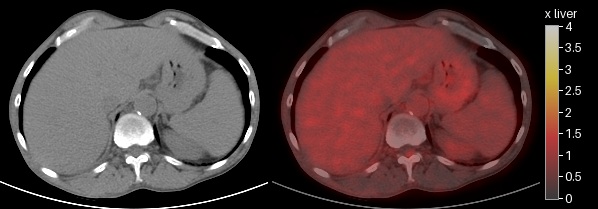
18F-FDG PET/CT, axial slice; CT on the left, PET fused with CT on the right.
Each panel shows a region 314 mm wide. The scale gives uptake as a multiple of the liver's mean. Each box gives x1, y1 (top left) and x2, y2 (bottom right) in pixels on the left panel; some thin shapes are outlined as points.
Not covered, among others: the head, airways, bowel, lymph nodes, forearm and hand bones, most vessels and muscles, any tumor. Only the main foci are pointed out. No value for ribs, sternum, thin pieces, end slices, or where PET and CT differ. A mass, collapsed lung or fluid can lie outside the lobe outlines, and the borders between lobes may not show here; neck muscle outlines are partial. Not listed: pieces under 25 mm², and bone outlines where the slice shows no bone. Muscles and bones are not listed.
Lower chest and upper abdomen.
The left kidney is at x1=180 y1=143 x2=185 y2=149. Liver, x1=25 y1=27 x2=186 y2=168, mean uptake on this slice 1.0 times the whole liver's mean. Left lower lobe: outline 209,47 231,56 247,79 249,121 247,130 236,146 245,127 244,99 239,83 230,70 207,55 and x1=154 y1=129 x2=158 y2=140. Right lower lobe: outline 49,49 53,50 30,78 25,94 22,97 21,131 20,105 23,86 40,56. Spleen x1=169 y1=75 x2=240 y2=153: mean uptake 0.8 times the liver's. The stomach is at x1=155 y1=51 x2=204 y2=112, mean uptake 1.1 times the liver's. The aorta is at x1=134 y1=95 x2=156 y2=114, mean uptake 0.9 times the liver's. The inferior vena cava is at x1=111 y1=95 x2=120 y2=107.